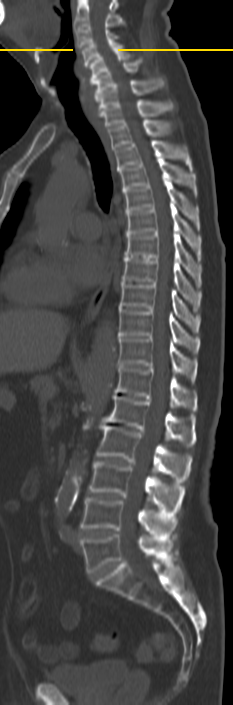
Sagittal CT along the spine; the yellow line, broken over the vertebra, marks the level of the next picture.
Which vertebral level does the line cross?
Level: C4.
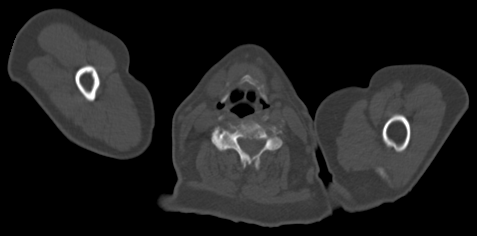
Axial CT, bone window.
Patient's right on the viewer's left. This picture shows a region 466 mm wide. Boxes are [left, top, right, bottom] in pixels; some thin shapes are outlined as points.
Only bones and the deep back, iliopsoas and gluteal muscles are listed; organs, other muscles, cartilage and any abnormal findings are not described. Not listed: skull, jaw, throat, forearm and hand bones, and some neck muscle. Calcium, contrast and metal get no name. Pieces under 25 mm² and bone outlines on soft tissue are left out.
Anatomy:
C4: [212, 124, 282, 167]
Left humerus: [382, 114, 410, 152]
Right humerus: [75, 64, 99, 101]
Left scapula: [377, 168, 387, 179]